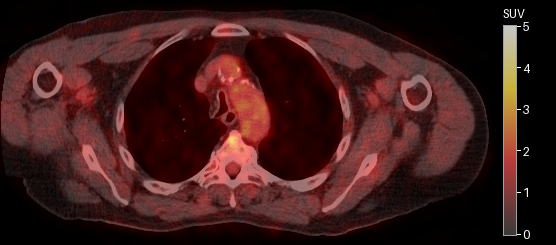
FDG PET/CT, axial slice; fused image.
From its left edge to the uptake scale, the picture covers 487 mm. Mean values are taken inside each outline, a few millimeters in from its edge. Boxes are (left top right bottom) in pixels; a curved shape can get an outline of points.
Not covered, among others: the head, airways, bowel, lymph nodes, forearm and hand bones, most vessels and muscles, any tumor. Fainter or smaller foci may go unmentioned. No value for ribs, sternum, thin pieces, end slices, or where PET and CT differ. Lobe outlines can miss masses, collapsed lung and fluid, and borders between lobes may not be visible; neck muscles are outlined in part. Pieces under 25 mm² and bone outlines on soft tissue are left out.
Thoracic level.
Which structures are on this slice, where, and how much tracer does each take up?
The left lower lobe is at (288 170 311 178). Left upper lobe, (248 39 340 178), SUVmean about 0.5. The right upper lobe is at (124 39 225 181), SUVmean about 0.5. The aorta is at (231 84 270 138), SUVmean about 2.0. Left deep back muscles (238 185 270 206): SUVmean about 0.9. Right deep back muscles, (197 185 228 206), SUVmean about 0.9. Left humerus, (401 74 431 110), SUVmean about 0.8. Right humerus (33 61 62 97): SUVmean about 0.7. Left scapula, outline 371,152 377,155 369,172 360,176 335,206 324,210 347,188 364,158, SUVmean about 1.2. Right scapula outline 83,144 88,144 92,148 100,167 113,183 118,194 126,200 125,203 114,194 107,179 100,172 90,168 82,152: SUVmean about 1.2. The sternum is at (211 24 248 36). Vertebrae (parts of two levels), (217 130 253 161) and (200 162 267 187) and (231 191 234 206), SUVmean about 2.0. Right ribs: (152 33 180 57) and (117 104 123 132) and (120 147 134 169) and outline 213,153 214,153 217,159 217,164 216,166 211,171 207,173 202,179 198,182 194,180 184,181 182,187 179,188 178,187 174,192 169,192 168,194 163,194 162,192 155,192 154,190 149,189 149,188 144,184 144,181 165,182 166,184 178,184 180,182 187,181 188,179 191,178 192,176 194,176 209,163 211,159 211,155. Left ribs: (286 34 317 58) and (338 88 348 117) and (335 135 348 161) and outline 253,160 264,170 286,181 300,181 323,173 327,175 311,189 298,190 268,182 254,173 248,166.